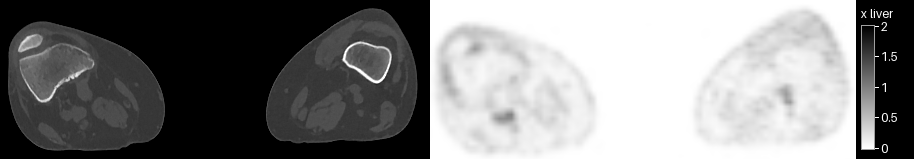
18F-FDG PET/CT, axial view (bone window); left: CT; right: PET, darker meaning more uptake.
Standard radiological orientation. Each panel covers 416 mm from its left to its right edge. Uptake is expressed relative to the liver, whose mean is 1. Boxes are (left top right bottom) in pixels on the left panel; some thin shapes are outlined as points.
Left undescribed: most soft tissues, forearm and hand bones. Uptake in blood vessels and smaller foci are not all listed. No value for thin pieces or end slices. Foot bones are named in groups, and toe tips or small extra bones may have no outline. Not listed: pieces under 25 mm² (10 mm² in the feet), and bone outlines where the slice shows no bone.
Thigh level.
Left femur, (342 40 392 82), mean uptake 0.1 times the liver's. The right femur is at (20 42 94 102), mean uptake 0.1 times the liver's. Right patella (16 31 43 51): mean uptake 0.2 times the liver's.